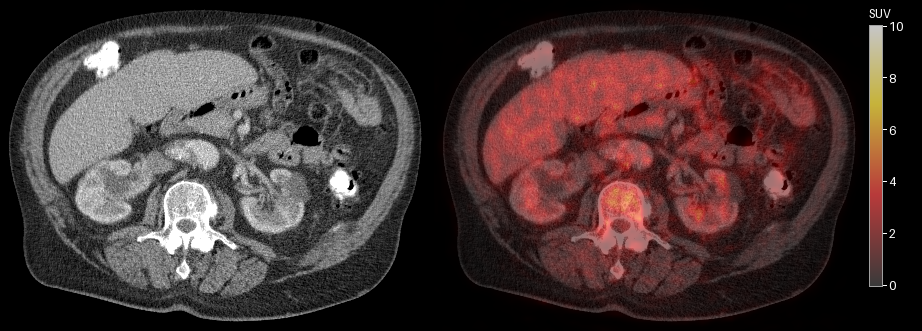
PET/CT with FDG, axial view; CT on the left, PET fused with CT on the right.
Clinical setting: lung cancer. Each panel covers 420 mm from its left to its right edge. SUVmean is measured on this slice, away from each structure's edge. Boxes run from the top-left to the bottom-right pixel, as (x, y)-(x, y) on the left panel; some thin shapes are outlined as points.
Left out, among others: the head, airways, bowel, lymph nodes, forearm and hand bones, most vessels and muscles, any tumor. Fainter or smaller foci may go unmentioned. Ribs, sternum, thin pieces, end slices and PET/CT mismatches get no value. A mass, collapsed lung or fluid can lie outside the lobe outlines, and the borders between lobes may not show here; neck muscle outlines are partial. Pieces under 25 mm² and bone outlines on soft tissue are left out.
The slice passes through the abdomen.
Left kidney, (241, 168)-(303, 232), mean SUV 2.5. Right kidney (75, 159)-(132, 223): mean SUV 2.0. The liver is at (49, 50)-(257, 183), mean SUV 2.8. The pancreas is at (190, 107)-(231, 136), mean SUV 2.4. Stomach with its contents, (216, 84)-(268, 107), mean SUV 2.5; in or next to it: SUV up to 4.7 here. Aorta (172, 141)-(218, 167): mean SUV 2.6. IVC, (147, 150)-(172, 172), mean SUV 1.9. The left paraspinal muscles are at (193, 247)-(262, 293), mean SUV 0.9. Right paraspinal muscles, (109, 242)-(177, 284), mean SUV 1.3. Left psoas muscle (218, 194)-(232, 229): mean SUV 1.4. Right psoas muscle at (144, 190)-(157, 223). The vertebrae (parts of two levels) are at outline (178, 182) (195, 182) (205, 188) (211, 204) (208, 226) (223, 234) (235, 247) (215, 240) (206, 250) (206, 244) (198, 235) (190, 235) (186, 247) (183, 236) (178, 233) (172, 236) (169, 250) (158, 238) (138, 240) (164, 229) (164, 197) (167, 190) and (170, 236)-(180, 252) and (192, 236)-(203, 249) and (176, 262)-(189, 277), mean SUV 3.7.
Increased uptake in or close to the left kidney lies at (260, 209)-(267, 219) and (285, 177)-(289, 184); highest among them: SUV up to 4.8 here.